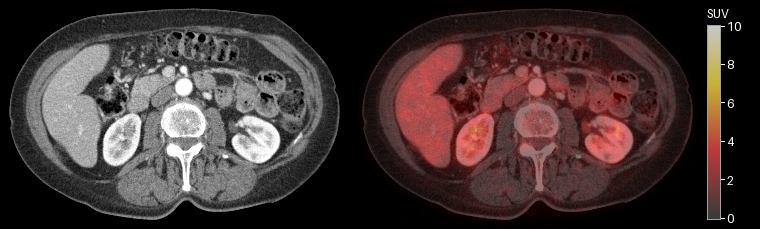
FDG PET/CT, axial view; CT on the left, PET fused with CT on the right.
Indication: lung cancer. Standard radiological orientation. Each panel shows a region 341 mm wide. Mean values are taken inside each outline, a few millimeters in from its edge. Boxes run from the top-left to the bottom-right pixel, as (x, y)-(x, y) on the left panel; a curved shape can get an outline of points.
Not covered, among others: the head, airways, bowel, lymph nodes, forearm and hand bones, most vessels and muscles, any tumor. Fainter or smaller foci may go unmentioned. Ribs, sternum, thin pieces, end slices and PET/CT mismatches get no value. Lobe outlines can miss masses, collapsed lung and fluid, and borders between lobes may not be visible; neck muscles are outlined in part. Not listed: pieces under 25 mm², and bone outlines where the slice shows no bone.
Abdominal level.
| Structure | Location | Uptake |
|---|---|---|
| left kidney | (232, 116)-(279, 161) | SUVmean 3.1, similar to the liver |
| right kidney | (103, 113)-(140, 164) | SUVmean 3.5, above the liver |
| liver | (41, 44)-(110, 166) | SUVmean 2.7 |
| pancreas | (134, 75)-(168, 92) | SUVmean 1.9, below the liver |
| aorta | (175, 78)-(191, 95) | SUVmean 2.2, below the liver |
| inferior vena cava | (152, 87)-(173, 106) | SUVmean 1.8, below the liver |
| left deep back muscles | (192, 156)-(253, 197) | SUVmean 0.8 |
| right deep back muscles | (120, 159)-(180, 201) | SUVmean 0.7 |
| left psoas | (208, 110)-(225, 144) | SUVmean 1.0 |
| right psoas | (143, 113)-(159, 147) | SUVmean 0.7 |
| vertebra | (161, 104)-(205, 137) and outline (198, 144) (199, 151) (188, 164) (190, 187) (186, 191) (183, 189) (181, 161) (169, 152) (169, 147) (173, 145) (185, 152) | SUVmean 1.8 |
On PET there is increased uptake at (117, 128)-(127, 134), in or next to the right kidney (peak SUV 4.7 in this picture).